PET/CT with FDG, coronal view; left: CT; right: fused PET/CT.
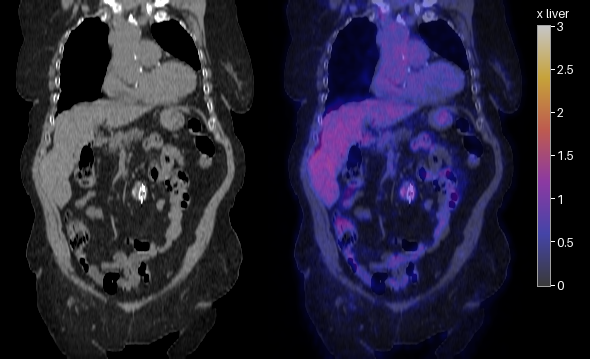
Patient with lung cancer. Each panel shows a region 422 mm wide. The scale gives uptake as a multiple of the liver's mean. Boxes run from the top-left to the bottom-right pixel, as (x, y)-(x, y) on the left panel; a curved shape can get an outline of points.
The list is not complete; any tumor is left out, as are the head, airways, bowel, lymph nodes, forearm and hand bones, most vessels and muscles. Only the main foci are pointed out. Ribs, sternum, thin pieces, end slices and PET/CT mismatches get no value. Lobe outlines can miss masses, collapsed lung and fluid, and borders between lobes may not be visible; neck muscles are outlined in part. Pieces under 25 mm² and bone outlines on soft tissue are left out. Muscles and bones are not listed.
The plane lies in the front part of the trunk.
Liver outline (97, 100) (120, 100) (121, 103) (126, 103) (127, 106) (151, 106) (151, 108) (144, 111) (139, 118) (134, 118) (128, 124) (121, 124) (120, 127) (108, 127) (104, 121) (99, 121) (95, 125) (93, 136) (81, 147) (77, 164) (73, 165) (68, 175) (68, 183) (71, 190) (70, 199) (59, 208) (58, 203) (45, 193) (39, 177) (39, 165) (44, 156) (47, 156) (54, 146) (53, 137) (56, 119) (61, 115) (61, 112) (68, 112) (69, 109) (74, 109) (75, 106) (93, 106): mean uptake on this slice 1.0 times the whole liver's mean. Right middle lobe, (59, 66)-(105, 108), mean uptake 0.3 times the liver's. Left upper lobe, (151, 19)-(199, 68), mean uptake 0.2 times the liver's. Right upper lobe, (61, 19)-(109, 71), mean uptake 0.2 times the liver's. Pancreas, (109, 128)-(143, 152), mean uptake 0.5 times the liver's. Stomach, (159, 109)-(184, 130), mean uptake 0.7 times the liver's. Left thyroid lobe at (131, 0)-(143, 8). Right thyroid lobe at (123, 0)-(131, 8). Myocardium, (145, 62)-(196, 99), mean uptake 0.7 times the liver's. Right atrium, (102, 66)-(131, 99), mean uptake 0.7 times the liver's. The left ventricle is at (159, 69)-(191, 93), mean uptake 0.7 times the liver's. Right ventricle, (129, 87)-(173, 105), mean uptake 0.6 times the liver's. Aorta (113, 22)-(139, 83) and (136, 187)-(144, 193): mean uptake 0.8 times the liver's. The pulmonary artery is at (136, 41)-(158, 65), mean uptake 0.8 times the liver's.